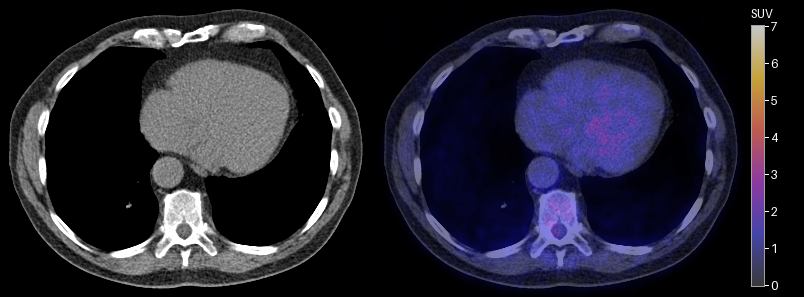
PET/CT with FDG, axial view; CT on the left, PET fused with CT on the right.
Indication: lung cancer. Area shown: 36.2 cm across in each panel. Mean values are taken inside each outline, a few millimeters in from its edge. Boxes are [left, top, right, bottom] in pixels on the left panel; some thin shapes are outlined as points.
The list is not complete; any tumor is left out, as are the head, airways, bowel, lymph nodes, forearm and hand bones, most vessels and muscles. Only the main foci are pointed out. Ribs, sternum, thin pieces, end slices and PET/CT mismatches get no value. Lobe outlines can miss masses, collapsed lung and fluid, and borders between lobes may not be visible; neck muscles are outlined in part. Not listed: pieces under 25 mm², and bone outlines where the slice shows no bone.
The slice passes through the chest.
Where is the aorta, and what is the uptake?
At [152, 157, 182, 187]; SUVmean 1.2.
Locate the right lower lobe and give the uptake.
At [46, 114, 157, 250]; SUVmean 0.4.
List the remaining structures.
Left ventricle: [207, 85, 283, 162]; SUVmean 1.5
Vertebrae (parts of two levels): [155, 191, 215, 256] and [181, 250, 189, 264]; SUVmean 1.6
Right middle lobe: [50, 48, 163, 130]; SUVmean 0.3
Left upper lobe: outline 256,42 282,46 305,69 319,89 328,118 298,124 301,118 298,97 281,59 271,47 253,44; SUVmean 0.1
Sternum: [181, 29, 207, 43]
Left deep back muscles: [190, 250, 246, 270]; SUVmean 0.8
Left atrium: [187, 139, 225, 165]; SUVmean 1.3
Right deep back muscles: [124, 250, 180, 270]; SUVmean 0.8
Left lower lobe: [206, 119, 331, 245]; SUVmean 0.3
Myocardium: outline 259,76 272,77 288,89 291,97 288,124 271,158 262,167 252,172 232,172 226,163 248,162 266,147 283,113 283,94 274,85 258,85 209,132 204,132 204,122 235,89; SUVmean 1.1
Right atrium: [139, 89, 195, 150]; SUVmean 1.1
Right ribs: [57, 68, 76, 89] and [39, 111, 48, 134] and [40, 159, 46, 183] and [52, 214, 87, 249] and outline 160,225 163,230 162,233 152,238 142,251 126,256 113,255 116,252 145,242
Right ventricle: [170, 60, 262, 122]; SUVmean 1.1
Left ribs: [308, 67, 322, 87] and [329, 108, 340, 128] and [330, 151, 336, 174] and [304, 198, 326, 231] and [204, 223, 211, 233] and [233, 244, 275, 253]